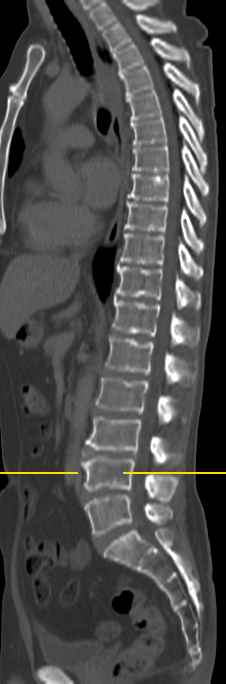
Sagittal CT along the spine; the yellow line, broken over the vertebra, marks the level of the next picture.
Level: L4.
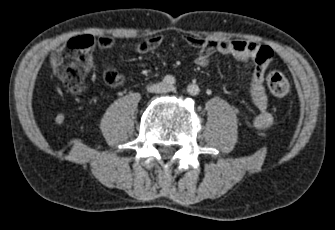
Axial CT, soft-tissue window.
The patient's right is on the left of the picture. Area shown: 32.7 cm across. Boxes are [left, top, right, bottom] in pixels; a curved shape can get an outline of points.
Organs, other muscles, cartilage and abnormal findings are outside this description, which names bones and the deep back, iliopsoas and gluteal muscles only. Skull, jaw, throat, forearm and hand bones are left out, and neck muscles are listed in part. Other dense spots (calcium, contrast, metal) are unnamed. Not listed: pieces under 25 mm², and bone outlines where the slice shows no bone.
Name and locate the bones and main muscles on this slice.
Part of L3: [180, 161, 186, 166]. L4: [118, 97, 217, 166]. The left paraspinal muscles are at [174, 161, 237, 202]. Right paraspinal muscles at [94, 154, 162, 197]. Left psoas muscle: [204, 98, 236, 149]. The right psoas muscle is at [103, 95, 137, 142].